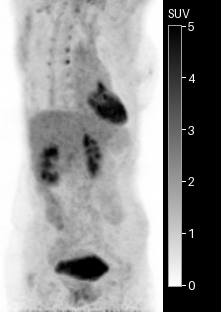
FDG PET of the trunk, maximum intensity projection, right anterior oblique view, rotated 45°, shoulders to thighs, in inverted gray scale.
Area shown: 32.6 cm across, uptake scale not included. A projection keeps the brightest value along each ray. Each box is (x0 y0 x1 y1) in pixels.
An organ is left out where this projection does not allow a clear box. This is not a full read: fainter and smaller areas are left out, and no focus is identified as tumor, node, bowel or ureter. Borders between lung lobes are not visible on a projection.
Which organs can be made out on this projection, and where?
| Structure | Location | Uptake |
|---|---|---|
| heart | (69 70 129 125) | peak above SUV 5, the top of the scale |
| liver | (27 108 124 182) | projected value about SUV 2.5 |
| left kidney | (78 128 106 182) | peak above SUV 5, the top of the scale |
| right kidney | (31 143 62 191) | peak above SUV 5, the top of the scale |
There is also increased uptake at (56 256 109 281) on this projection (peak above SUV 5, the top of the scale).